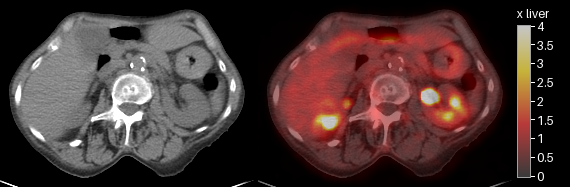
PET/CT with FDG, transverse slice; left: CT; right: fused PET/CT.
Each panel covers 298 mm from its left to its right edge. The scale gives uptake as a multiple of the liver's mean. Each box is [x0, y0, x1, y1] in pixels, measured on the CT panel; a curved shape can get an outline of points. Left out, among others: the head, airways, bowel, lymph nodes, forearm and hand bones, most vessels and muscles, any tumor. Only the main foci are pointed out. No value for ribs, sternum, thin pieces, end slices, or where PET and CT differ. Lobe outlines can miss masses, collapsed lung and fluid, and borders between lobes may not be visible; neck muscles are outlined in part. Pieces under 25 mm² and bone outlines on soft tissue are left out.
Abdomen.
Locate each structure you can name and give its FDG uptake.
| Structure | Location | Uptake |
|---|---|---|
| right adrenal gland | [92, 84, 96, 91] | - |
| gallbladder | [79, 25, 109, 55] | mean uptake 0.9 times the liver's |
| left kidney | [162, 84, 207, 126] | mean uptake 2.3 times the liver's |
| right kidney | [75, 104, 89, 120] | - |
| liver | [24, 29, 94, 137] and [147, 24, 198, 50] | here 1.2 times the whole liver's mean |
| pancreas | outline 134,43 143,43 154,51 164,52 169,60 170,68 161,67 154,62 147,51 131,45 and [117, 45, 126, 50] | - |
| spleen | [212, 93, 222, 113] | - |
| stomach | [176, 47, 210, 77] | mean uptake 1.1 times the liver's |
| aorta | [130, 55, 146, 69] | - |
| inferior vena cava | [99, 59, 121, 77] | - |
| left deep back muscles | [133, 124, 180, 159] | mean uptake 0.5 times the liver's |
| right deep back muscles | [62, 125, 122, 165] | mean uptake 0.4 times the liver's |
| left psoas | [152, 95, 161, 112] | - |
| right psoas | [98, 96, 105, 109] | - |
| vertebrae (parts of two levels) | outline 128,74 135,75 148,84 150,97 140,104 125,101 116,106 128,117 141,113 140,119 134,120 129,126 126,144 127,130 122,118 91,119 112,108 114,84 120,77 and [116, 121, 119, 126] | mean uptake 0.9 times the liver's |
| right ribs | [49, 44, 55, 49] and [32, 58, 40, 69] and [15, 84, 20, 104] and [31, 128, 43, 141] and [70, 141, 80, 145] | - |
| left ribs | [219, 61, 225, 70] and [231, 80, 234, 91] and [223, 106, 230, 117] and [196, 127, 206, 132] | - |
On PET there is increased uptake at [163, 88, 181, 105], [179, 111, 195, 121] and [191, 95, 205, 112], in or next to the left kidney (highest among them: peak over 4 x liver, where the scale ends). On PET there is increased uptake at [57, 114, 81, 130] and [86, 101, 91, 106], in or next to the right kidney (highest among them: peak over 4 x liver, where the scale ends).